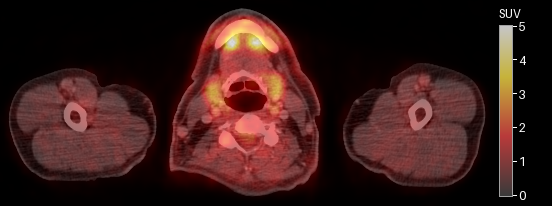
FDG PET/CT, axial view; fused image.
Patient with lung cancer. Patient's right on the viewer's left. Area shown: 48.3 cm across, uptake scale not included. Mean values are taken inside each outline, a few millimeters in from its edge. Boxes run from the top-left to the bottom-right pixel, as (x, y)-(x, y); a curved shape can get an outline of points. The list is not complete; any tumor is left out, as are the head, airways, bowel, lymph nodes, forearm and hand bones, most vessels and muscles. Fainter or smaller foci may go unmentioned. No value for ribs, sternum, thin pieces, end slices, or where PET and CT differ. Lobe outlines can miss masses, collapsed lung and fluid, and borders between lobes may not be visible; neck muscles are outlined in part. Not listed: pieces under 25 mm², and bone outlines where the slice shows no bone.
Level of the middle cervical spine.
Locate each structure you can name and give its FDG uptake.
| Structure | Location | Uptake |
|---|---|---|
| left deep back muscles (part) | (255, 155)-(271, 169) | - |
| left humerus | (408, 100)-(431, 130) | SUVmean 0.9 |
| right humerus | (64, 103)-(86, 132) | SUVmean 0.9 |
| cervical vertebrae (parts of two levels) | (235, 113)-(279, 145) and (221, 123)-(229, 128) and (220, 130)-(246, 152) | SUVmean 1.7 |
Focal uptake at the level of the middle of the neck, over 4 cm in front of the spine, at (226, 34)-(237, 48): peak above SUV 5, the top of the scale. A focus of increased uptake lies at the level of the middle of the neck, over 4 cm in front of the spine, near the midline, at (249, 36)-(264, 47); peak above SUV 5, the top of the scale.